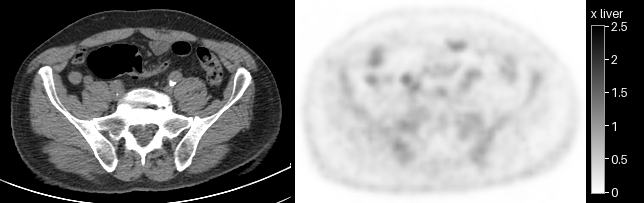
FDG PET/CT, axial view; CT on the left, PET in inverted gray scale on the right.
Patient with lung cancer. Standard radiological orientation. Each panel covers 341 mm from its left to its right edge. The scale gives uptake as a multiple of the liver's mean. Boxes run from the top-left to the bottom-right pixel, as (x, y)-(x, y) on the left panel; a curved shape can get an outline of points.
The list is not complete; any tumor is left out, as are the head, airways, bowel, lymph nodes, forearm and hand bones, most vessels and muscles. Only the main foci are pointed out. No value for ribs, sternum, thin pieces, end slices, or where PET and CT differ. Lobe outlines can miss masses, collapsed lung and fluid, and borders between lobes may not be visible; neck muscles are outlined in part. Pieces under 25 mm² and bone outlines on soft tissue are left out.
Pelvic level.
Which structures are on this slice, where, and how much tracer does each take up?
| Structure | Location | Uptake |
|---|---|---|
| left iliac artery | (169, 71)-(180, 85) | - |
| right iliac artery | (110, 80)-(120, 88) | - |
| left iliac vein | (163, 85)-(172, 93) | - |
| right iliac vein | (111, 87)-(122, 98) | - |
| left deep back muscles | (148, 148)-(172, 179) | mean uptake 0.4 times the liver's |
| right deep back muscles | (117, 151)-(138, 178) | mean uptake 0.4 times the liver's |
| left gluteus maximus | (195, 146)-(226, 168) | mean uptake 0.2 times the liver's |
| right gluteus maximus | (43, 143)-(97, 177) | mean uptake 0.3 times the liver's |
| left gluteus medius | (201, 87)-(253, 146) | mean uptake 0.3 times the liver's |
| right gluteus medius | (29, 89)-(88, 149) | mean uptake 0.4 times the liver's |
| left iliopsoas | (173, 78)-(232, 116) | mean uptake 0.2 times the liver's |
| right iliopsoas | (55, 80)-(109, 118) | mean uptake 0.3 times the liver's |
| left ilium | outline (241, 68) (250, 76) (245, 90) (203, 132) (189, 164) (178, 170) (175, 163) (177, 146) (196, 117) (212, 116) (229, 101) (236, 73) | mean uptake 0.7 times the liver's |
| right ilium | outline (46, 66) (51, 69) (56, 96) (62, 105) (76, 118) (92, 120) (94, 128) (112, 146) (116, 164) (111, 171) (103, 167) (81, 132) (50, 100) (39, 72) | mean uptake 0.7 times the liver's |
| sacrum | outline (123, 104) (137, 109) (169, 108) (176, 115) (191, 118) (192, 122) (175, 136) (163, 136) (160, 147) (145, 154) (143, 164) (141, 155) (135, 149) (126, 148) (123, 136) (114, 139) (106, 129) (97, 129) (93, 122) (94, 119) (113, 114) | mean uptake 0.7 times the liver's |
| vertebra | (126, 89)-(168, 105) | mean uptake 0.6 times the liver's |